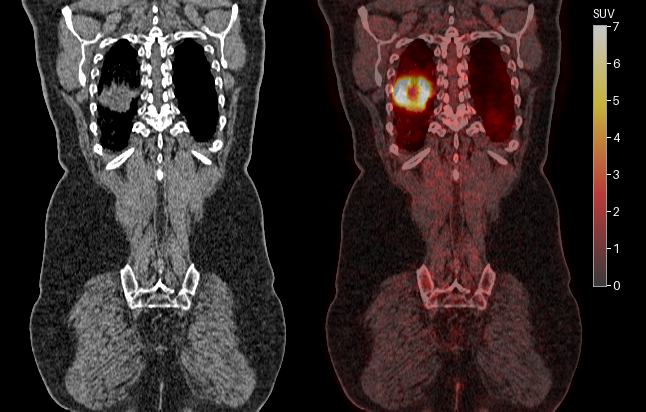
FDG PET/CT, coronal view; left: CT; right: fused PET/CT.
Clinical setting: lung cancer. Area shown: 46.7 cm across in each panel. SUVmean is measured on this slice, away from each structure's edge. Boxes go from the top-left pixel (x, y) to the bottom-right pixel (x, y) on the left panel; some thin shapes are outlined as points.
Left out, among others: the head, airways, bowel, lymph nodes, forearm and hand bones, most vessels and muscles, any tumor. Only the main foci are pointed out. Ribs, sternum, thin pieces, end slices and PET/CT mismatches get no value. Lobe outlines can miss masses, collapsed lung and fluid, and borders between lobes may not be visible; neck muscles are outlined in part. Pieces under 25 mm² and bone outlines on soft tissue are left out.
The plane lies in the back part of the trunk.
Anatomy and uptake:
- Left lower lobe: (173, 39) to (217, 141); SUVmean 1.0
- Right lower lobe: (111, 51) to (136, 70) and (116, 116) to (131, 130) and (131, 99) to (136, 113) and (103, 129) to (106, 134) and (117, 125) to (120, 130)
- Left upper lobe: (182, 39) to (187, 44)
- Right upper lobe: (102, 39) to (133, 66)
- Left deep back muscles: (164, 137) to (213, 286) and (159, 4) to (179, 33); SUVmean 0.8
- Right deep back muscles: (107, 139) to (156, 286) and (129, 6) to (151, 33); SUVmean 0.9
- Left gluteus maximus: (181, 273) to (248, 402); SUVmean 0.5
- Right gluteus maximus: (70, 270) to (140, 405); SUVmean 0.5
- Left ilium: (182, 264) to (198, 295); SUVmean 1.1
- Right ilium: (120, 264) to (136, 295); SUVmean 1.7
- Sacrum: (129, 279) to (189, 308); SUVmean 1.2
- Left scapula: outline (233, 6) (237, 7) (236, 18) (223, 37) (222, 55) (226, 64) (226, 66) (223, 66) (221, 65) (220, 39) (218, 36) (208, 35) (205, 30) (206, 28) (209, 32) (216, 30) (218, 34) (223, 32) (230, 21)
- Right scapula: outline (65, 6) (70, 11) (73, 31) (82, 39) (91, 39) (98, 35) (96, 32) (101, 34) (97, 40) (85, 44) (83, 47) (84, 57) (81, 64) (81, 70) (84, 75) (83, 85) (79, 81) (79, 64) (82, 57) (81, 47) (78, 37) (73, 35) (66, 25) (62, 12); SUVmean 0.9
- Vertebrae (parts of 12 levels): (153, 6) to (156, 12) and (153, 17) to (156, 23) and (149, 26) to (161, 36) and (138, 34) to (154, 48) and (157, 34) to (173, 46) and (145, 47) to (149, 57) and (160, 47) to (165, 57) and (160, 64) to (165, 76) and (147, 66) to (150, 76) and (162, 79) to (165, 87) and (147, 81) to (151, 87) and (163, 92) to (167, 100) and (147, 94) to (152, 102) and (141, 105) to (173, 130) and (141, 127) to (149, 136) and (169, 127) to (178, 136) and (157, 135) to (161, 147) and (157, 154) to (161, 162) and (157, 169) to (162, 179); SUVmean 1.3
- Right ribs: (126, 36) to (135, 42) and (101, 39) to (114, 46) and (138, 47) to (142, 55) and (94, 54) to (101, 63) and (141, 60) to (145, 70) and (91, 69) to (97, 78) and (142, 73) to (146, 83) and (90, 84) to (95, 95) and (141, 90) to (146, 98) and (91, 103) to (95, 113) and (138, 109) to (144, 113) and (91, 122) to (95, 134) and (133, 122) to (141, 132) and (95, 144) to (101, 153) and (108, 150) to (129, 168)
- Left ribs: (174, 32) to (203, 38) and (168, 45) to (172, 53) and (205, 45) to (212, 53) and (166, 58) to (170, 68) and (212, 60) to (218, 70) and (166, 73) to (170, 83) and (215, 77) to (220, 87) and (168, 88) to (172, 96) and (219, 96) to (222, 106) and (171, 105) to (178, 115) and (219, 116) to (224, 128) and (176, 122) to (186, 132) and (211, 140) to (219, 151) and (198, 154) to (206, 162)
An area of increased uptake lies in the chest, right of the midline, covering (96, 75) to (136, 108); peak above SUV 7, the top of the scale.